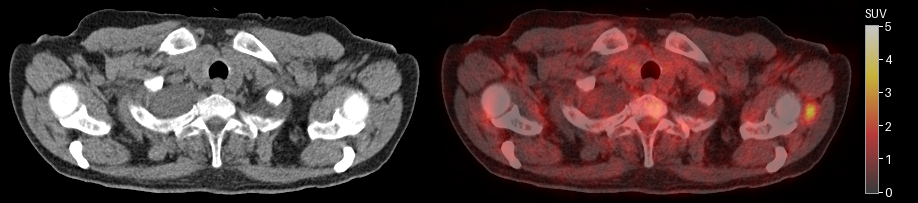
PET/CT with FDG, axial view; left: CT; right: fused PET/CT.
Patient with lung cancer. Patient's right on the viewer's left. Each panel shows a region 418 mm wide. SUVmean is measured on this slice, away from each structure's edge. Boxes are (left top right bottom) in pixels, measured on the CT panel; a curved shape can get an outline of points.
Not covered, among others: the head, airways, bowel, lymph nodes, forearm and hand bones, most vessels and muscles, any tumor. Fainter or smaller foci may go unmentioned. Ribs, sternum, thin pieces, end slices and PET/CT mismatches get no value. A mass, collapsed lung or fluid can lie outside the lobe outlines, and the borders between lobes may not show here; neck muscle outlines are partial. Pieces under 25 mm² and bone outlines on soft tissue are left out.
Level of the thoracic inlet.
Left thyroid lobe at (227 59 241 89). The right thyroid lobe is at (192 61 209 84). Left deep back muscles (222 134 251 163): SUVmean 0.9. Right deep back muscles, (178 136 208 161), SUVmean 0.9. The left clavicle is at (234 33 275 63), SUVmean 1.1. Right clavicle, (158 29 195 54), SUVmean 1.1. Left humerus, (338 91 369 129), SUVmean 0.4. Right humerus, (49 83 82 120), SUVmean 0.8. The left scapula is at (308 108 360 142) and (335 144 354 171), SUVmean 0.8. The right scapula is at outline 82,104 90,116 109,123 107,132 81,137 86,167 80,166 69,151 71,143 81,136 80,132 60,122, SUVmean 0.6. The vertebrae (parts of two levels) are at (198 94 234 116) and (176 117 208 138) and (224 119 255 136) and (209 136 221 166), SUVmean 1.6. Right ribs: (144 79 161 90) and (130 107 196 132). Left ribs: (266 91 281 104) and (242 114 281 130).